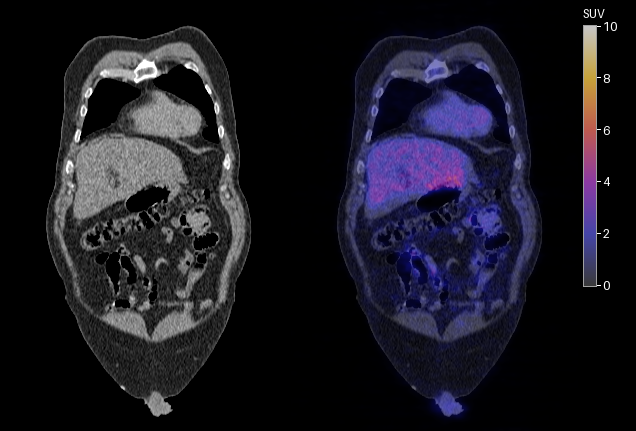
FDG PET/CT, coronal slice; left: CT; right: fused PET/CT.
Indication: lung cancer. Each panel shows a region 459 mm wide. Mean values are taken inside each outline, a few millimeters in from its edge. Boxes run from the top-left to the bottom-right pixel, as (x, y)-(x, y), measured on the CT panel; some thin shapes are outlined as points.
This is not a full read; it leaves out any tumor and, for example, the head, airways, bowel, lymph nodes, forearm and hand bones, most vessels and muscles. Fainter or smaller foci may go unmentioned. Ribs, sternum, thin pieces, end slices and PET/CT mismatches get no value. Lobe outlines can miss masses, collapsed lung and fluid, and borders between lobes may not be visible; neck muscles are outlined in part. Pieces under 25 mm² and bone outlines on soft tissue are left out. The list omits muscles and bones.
The plane lies in the front part of the trunk.
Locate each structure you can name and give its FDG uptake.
[{"structure": "gallbladder", "location": "(77, 219)-(79, 224)"}, {"structure": "liver", "location": "(73, 139)-(182, 218)", "uptake": "mean SUV 2.5"}, {"structure": "middle lobe of the right lung", "location": "(80, 94)-(137, 136)", "uptake": "mean SUV 0.4"}, {"structure": "upper lobe of the left lung", "location": "outline (178, 66) (196, 73) (209, 97) (212, 103) (215, 128) (217, 129) (217, 141) (208, 140) (203, 136) (203, 131) (208, 124) (205, 116) (194, 104) (167, 89) (158, 87) (154, 83) (154, 79) (161, 75) (167, 75)", "uptake": "mean SUV 0.4"}, {"structure": "upper lobe of the right lung", "location": "(93, 79)-(139, 93)"}, {"structure": "stomach with its contents", "location": "(124, 180)-(181, 211)", "uptake": "mean SUV 0.9; in or next to it: SUV up to 4.8 here"}, {"structure": "heart muscle", "location": "(171, 105)-(201, 136)", "uptake": "mean SUV 2.1"}, {"structure": "left ventricle", "location": "(180, 111)-(196, 130)", "uptake": "mean SUV 2.5"}, {"structure": "right ventricle", "location": "(132, 92)-(179, 138)", "uptake": "mean SUV 1.9"}]